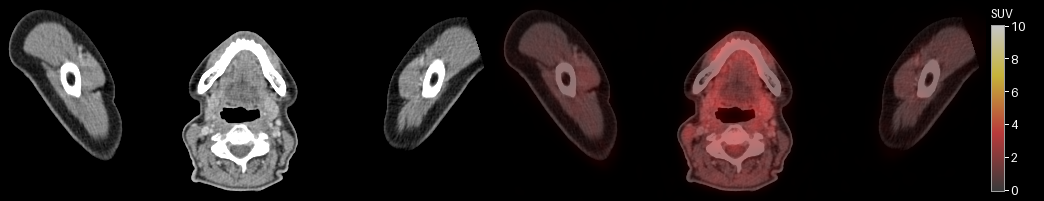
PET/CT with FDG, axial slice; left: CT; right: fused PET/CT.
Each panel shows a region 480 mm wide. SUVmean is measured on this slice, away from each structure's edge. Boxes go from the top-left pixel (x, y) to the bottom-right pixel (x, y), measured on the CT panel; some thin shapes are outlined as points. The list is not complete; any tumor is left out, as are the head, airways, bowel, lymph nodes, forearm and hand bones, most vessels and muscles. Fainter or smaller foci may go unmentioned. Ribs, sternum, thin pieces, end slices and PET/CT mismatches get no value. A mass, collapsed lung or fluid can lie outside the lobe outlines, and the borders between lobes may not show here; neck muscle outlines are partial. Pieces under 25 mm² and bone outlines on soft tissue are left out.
Level of the middle cervical spine.
Structures:
Left humerus: (422, 60) to (444, 97); SUVmean 0.8
Right humerus: (61, 61) to (80, 97); SUVmean 0.8
Cervical vertebra: (212, 125) to (268, 170); SUVmean 2.4